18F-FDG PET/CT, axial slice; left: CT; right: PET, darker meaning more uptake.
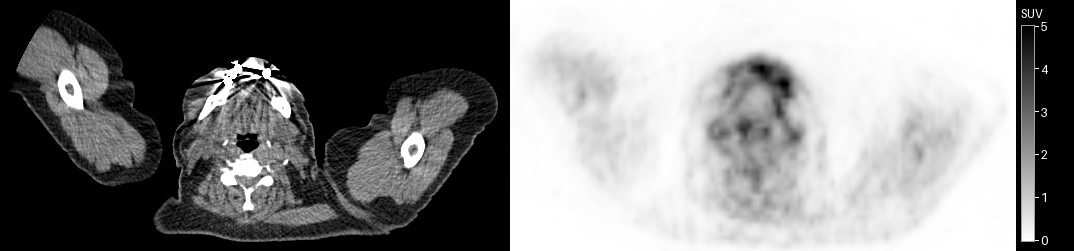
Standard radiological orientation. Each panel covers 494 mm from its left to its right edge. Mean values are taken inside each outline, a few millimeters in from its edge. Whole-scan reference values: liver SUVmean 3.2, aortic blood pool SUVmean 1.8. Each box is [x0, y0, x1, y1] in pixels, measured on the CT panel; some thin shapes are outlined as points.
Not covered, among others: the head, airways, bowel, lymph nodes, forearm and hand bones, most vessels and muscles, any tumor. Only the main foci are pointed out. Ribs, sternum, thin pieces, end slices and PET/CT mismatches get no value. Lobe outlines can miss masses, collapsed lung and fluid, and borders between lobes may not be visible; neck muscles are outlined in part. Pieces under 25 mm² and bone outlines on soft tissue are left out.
Level of the middle cervical spine.
| Structure | Location | Uptake |
|---|---|---|
| left deep back muscles (part) | [254, 193, 270, 212] | - |
| right deep back muscles (part) | [219, 196, 233, 208] | - |
| left humerus | [401, 132, 424, 167] | SUVmean about 1.4 |
| right humerus | [58, 70, 82, 109] | SUVmean about 1.2 |
| cervical vertebrae (parts of three levels) | [240, 153, 250, 157] and [222, 160, 261, 183] and [259, 176, 272, 185] and [244, 187, 252, 209] | SUVmean about 2.4 |
Focal uptake at the level of the middle of the neck, over 4 cm in front of the spine, at [267, 79, 278, 90]: peak over SUV 5, where the scale ends. Focal uptake at the level of the middle of the neck, over 4 cm in front of the spine, near the midline, at [244, 65, 258, 75]: peak over SUV 5, where the scale ends.